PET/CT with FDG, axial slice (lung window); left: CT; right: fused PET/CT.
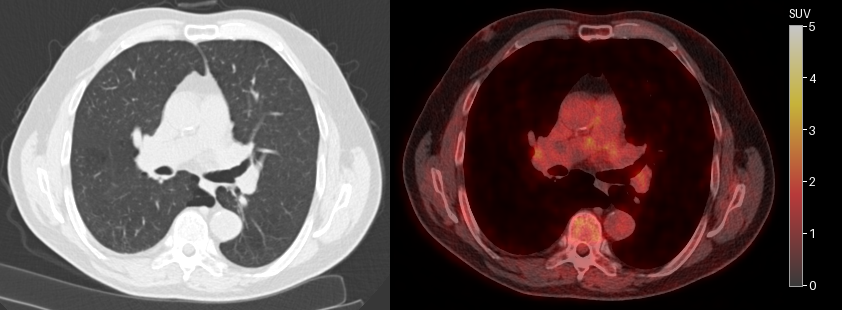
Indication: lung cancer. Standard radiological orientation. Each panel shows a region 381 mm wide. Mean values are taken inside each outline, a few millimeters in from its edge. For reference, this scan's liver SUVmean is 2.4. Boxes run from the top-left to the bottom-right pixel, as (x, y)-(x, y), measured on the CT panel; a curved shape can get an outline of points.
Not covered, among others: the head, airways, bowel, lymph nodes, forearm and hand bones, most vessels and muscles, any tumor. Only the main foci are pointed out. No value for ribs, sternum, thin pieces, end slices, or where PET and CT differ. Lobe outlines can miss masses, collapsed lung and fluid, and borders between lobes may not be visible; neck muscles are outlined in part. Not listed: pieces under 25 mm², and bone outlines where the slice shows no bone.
Chest.
The left lower lobe is at (216, 180)-(312, 267), SUVmean 0.4, well below the liver. Right lower lobe (78, 171)-(212, 253): SUVmean 0.4, well below the liver. The left upper lobe is at (198, 40)-(318, 191), SUVmean 0.4, well below the liver. Right upper lobe (70, 40)-(204, 205): SUVmean 0.3, well below the liver. The aorta is at (165, 96)-(200, 128) and (210, 209)-(241, 239), SUVmean 1.5, below the liver. Pulmonary artery, (144, 94)-(227, 168) and (241, 171)-(257, 191), SUVmean 1.6, below the liver. Left deep back muscles (191, 269)-(230, 288): SUVmean 1.2. Right deep back muscles (135, 265)-(181, 282): SUVmean 1.0. Left scapula: outline (344, 185) (349, 185) (351, 190) (347, 204) (333, 214) (323, 233) (313, 236) (327, 223). Right scapula at outline (38, 169) (45, 171) (47, 175) (49, 191) (54, 206) (63, 219) (62, 222) (54, 215) (50, 200) (39, 185). The sternum is at (184, 25)-(221, 40). Vertebrae (parts of two levels), (151, 213)-(221, 275) and (181, 266)-(194, 278), SUVmean 1.8. Right ribs at (68, 82)-(84, 113) and (61, 132)-(70, 165) and outline (67, 189) (83, 225) (87, 244) (97, 249) (104, 258) (99, 258) (85, 244) (74, 227) (65, 201) and (165, 236)-(171, 247). Left ribs at (281, 51)-(300, 75) and (316, 105)-(327, 138) and (316, 157)-(324, 198) and outline (307, 222) (311, 222) (311, 228) (294, 258) (277, 273) (253, 276) (264, 273) (277, 263) (292, 247) and (207, 241)-(217, 256) and (219, 262)-(225, 267).